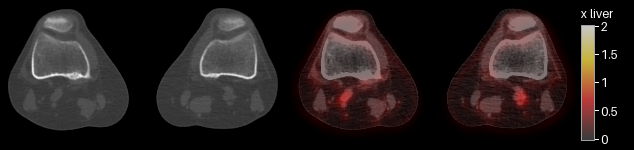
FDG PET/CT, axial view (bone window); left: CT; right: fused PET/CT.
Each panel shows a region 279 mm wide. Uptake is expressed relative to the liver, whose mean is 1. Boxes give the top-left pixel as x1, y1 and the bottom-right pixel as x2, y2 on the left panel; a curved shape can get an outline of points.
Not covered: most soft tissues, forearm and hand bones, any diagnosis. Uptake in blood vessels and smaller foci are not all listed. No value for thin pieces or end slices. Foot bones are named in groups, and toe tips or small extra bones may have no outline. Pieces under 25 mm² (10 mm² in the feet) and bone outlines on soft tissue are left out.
Knee region.
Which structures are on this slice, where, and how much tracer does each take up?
| Structure | Location | Uptake |
|---|---|---|
| left femur | x1=199 y1=31 x2=257 y2=79 | mean uptake 0.1 times the liver's |
| right femur | x1=31 y1=33 x2=90 y2=80 | mean uptake 0.1 times the liver's |
| left patella | x1=218 y1=15 x2=245 y2=30 | - |
| right patella | x1=43 y1=15 x2=73 y2=32 | mean uptake 0.1 times the liver's |